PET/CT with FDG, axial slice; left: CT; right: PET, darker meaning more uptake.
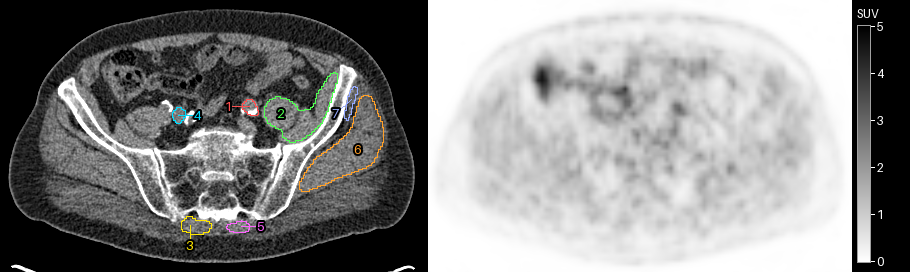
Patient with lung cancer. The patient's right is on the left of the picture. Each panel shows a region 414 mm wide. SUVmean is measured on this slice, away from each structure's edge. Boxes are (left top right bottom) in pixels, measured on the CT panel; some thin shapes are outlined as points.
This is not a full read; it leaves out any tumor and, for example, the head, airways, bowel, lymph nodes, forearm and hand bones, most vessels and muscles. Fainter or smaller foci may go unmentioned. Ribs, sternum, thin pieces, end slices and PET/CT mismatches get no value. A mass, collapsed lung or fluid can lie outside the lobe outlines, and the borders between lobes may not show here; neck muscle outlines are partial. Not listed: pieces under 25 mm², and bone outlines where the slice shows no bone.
Pelvis.
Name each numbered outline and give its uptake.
1: left iliac artery
2: left iliopsoas muscle, mean SUV 0.8
3: right paraspinal muscles, mean SUV 0.9
4: right iliac vein
5: left paraspinal muscles
6: left gluteus medius, mean SUV 1.2
7: left gluteus minimus
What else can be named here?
Right iliac artery: (159 101 172 112)
Left iliac vein: (238 118 255 134)
Left gluteus maximus: (275 176 378 231); mean SUV 0.8
Right gluteus maximus: (45 176 163 234); mean SUV 0.8
Right gluteus medius: (41 115 132 192); mean SUV 1.1
Right gluteus minimus: outline 59,103 68,109 77,125 97,141 104,151 87,145 65,128 58,115; mean SUV 1.1
Right iliopsoas muscle: (87 98 165 146); mean SUV 0.9
Left iliac bone: outline 341,66 351,67 355,77 337,128 306,159 288,205 272,217 259,220 258,215 266,205 281,162 282,147 300,143 323,123; mean SUV 1.1
Right iliac bone: outline 69,78 74,79 75,89 105,132 125,146 155,152 160,183 168,198 168,217 156,214 150,208 124,159 82,128 72,109 58,94 58,87; mean SUV 1.2
Sacrum: (156 130 280 222); mean SUV 1.1
Further areas of uptake in the abdomen or pelvis: (110 72 118 84); SUV up to 4.6 here.